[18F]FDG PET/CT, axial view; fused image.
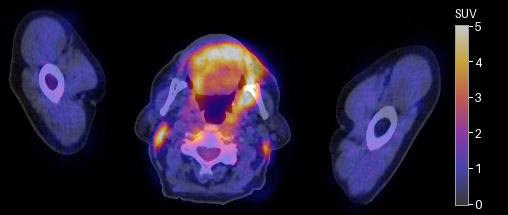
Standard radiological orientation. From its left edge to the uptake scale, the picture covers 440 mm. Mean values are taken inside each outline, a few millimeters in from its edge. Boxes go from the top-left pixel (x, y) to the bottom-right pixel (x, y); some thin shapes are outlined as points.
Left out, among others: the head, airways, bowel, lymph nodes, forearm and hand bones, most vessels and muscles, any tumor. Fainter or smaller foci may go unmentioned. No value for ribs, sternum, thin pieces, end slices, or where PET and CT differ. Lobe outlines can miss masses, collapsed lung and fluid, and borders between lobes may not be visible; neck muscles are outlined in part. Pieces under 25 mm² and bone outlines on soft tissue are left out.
Level of the upper cervical spine.
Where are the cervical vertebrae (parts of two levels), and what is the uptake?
At (206, 124) to (217, 129) and (181, 132) to (235, 174); SUVmean about 1.6.
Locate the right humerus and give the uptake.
At (39, 63) to (63, 103); SUVmean about 1.4.
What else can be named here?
Left humerus: (366, 105) to (396, 150); SUVmean about 0.8
Increased uptake at the level of the upper neck, left of the midline, next to the spine covers (189, 42) to (265, 137) (peak over SUV 5, where the scale ends). Focal uptake at the level of the upper neck, far right of the midline, at (154, 125) to (169, 148): peak over SUV 5, where the scale ends. Focal uptake at the level of the upper neck, far left of the midline, at (262, 143) to (270, 155): peak SUV 3.7 in this picture. Focal uptake at the level of the upper neck, right of the midline, next to the spine, at (189, 136) to (194, 140): peak SUV 3.4 in this picture. At the edge of a vertebra, degenerative change or muscle can take up FDG; infection, inflammation or a tumor can look the same.